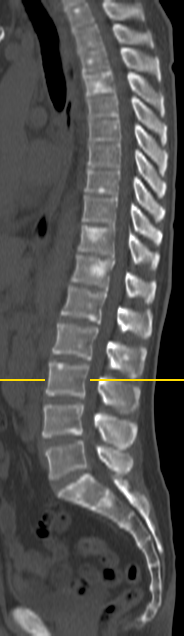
The yellow line on this side view shows where the following axial slice lies.
The line crosses the L3 vertebral body.
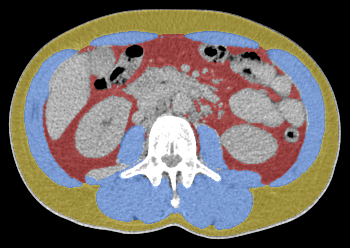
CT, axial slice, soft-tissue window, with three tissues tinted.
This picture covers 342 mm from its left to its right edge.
Tissue areas on this L3 slice:
Blue: skeletal muscle, 149 cm²
Red: visceral fat, 90 cm²
Yellow: subcutaneous fat, 137 cm²